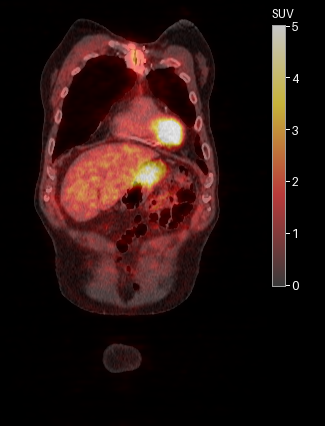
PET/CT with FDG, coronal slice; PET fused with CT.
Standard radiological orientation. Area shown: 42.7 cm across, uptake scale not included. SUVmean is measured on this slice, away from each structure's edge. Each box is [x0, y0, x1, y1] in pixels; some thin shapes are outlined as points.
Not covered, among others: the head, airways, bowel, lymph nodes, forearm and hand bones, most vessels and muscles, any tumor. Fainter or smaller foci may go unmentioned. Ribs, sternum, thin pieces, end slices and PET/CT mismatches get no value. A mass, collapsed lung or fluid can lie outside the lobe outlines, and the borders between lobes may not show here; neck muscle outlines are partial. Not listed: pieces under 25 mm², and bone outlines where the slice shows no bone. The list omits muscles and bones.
The plane lies in the front part of the trunk.
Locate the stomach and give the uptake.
At [120, 165, 160, 209]; SUVmean 2.4, above the liver.
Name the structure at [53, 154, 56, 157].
Right lower lobe.
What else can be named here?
Right upper lobe: [67, 56, 134, 97]; SUVmean 0.3, well below the liver
Liver: [60, 143, 157, 220]; SUVmean 2.0
Right middle lobe: [53, 96, 115, 153]; SUVmean 0.3, well below the liver
Left ventricle: [168, 124, 179, 138]
Right ventricle: [114, 98, 166, 145]; SUVmean 1.6, below the liver
Left lower lobe: [198, 161, 207, 172]
Left upper lobe: [147, 68, 195, 125] and [196, 137, 202, 155]; SUVmean 0.4, well below the liver
Myocardium: [158, 114, 185, 144]; SUVmean 4.6, well above the liver